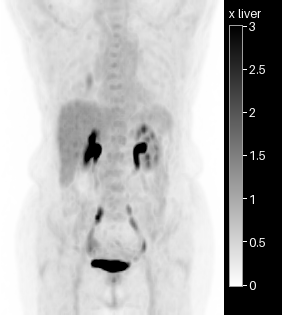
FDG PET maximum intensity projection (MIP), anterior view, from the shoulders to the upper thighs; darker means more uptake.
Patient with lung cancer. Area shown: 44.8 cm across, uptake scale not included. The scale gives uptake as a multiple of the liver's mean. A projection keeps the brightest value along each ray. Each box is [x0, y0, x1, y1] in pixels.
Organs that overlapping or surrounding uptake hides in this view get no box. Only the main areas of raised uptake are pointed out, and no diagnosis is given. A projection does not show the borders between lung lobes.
Organs that stand out:
Liver: [56, 100, 127, 188]; around 1.1 on the scale as projected
Spleen: [136, 103, 173, 143]; around 0.7 on the scale as projected
Left kidney: [131, 117, 164, 175]; peak above the display maximum of 3 x liver
Right kidney: [74, 120, 104, 175]; peak above the display maximum of 3 x liver
Bladder: [90, 257, 131, 275]; peak above the display maximum of 3 x liver
Further increased uptake at [94, 209, 102, 220] (peak above the display maximum of 3 x liver) lies outside the named organs, though on this projection it may overlap them.